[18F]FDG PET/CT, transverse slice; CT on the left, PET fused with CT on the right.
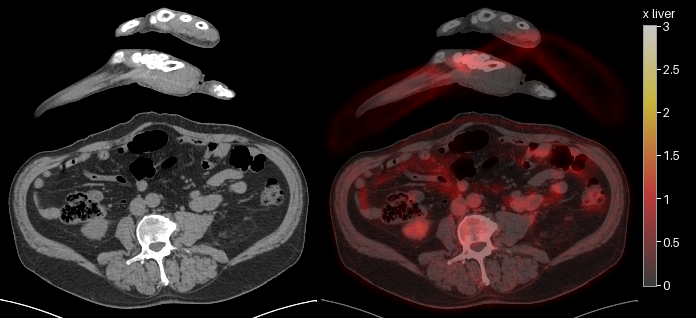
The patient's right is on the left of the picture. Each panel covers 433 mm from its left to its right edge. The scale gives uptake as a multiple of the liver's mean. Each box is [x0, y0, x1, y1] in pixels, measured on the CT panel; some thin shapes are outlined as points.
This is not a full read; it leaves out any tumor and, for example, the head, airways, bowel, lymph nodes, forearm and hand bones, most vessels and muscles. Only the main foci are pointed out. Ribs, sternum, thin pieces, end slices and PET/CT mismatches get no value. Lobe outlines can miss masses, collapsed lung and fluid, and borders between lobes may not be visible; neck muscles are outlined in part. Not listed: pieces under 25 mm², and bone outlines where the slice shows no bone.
Abdomen.
On this slice:
- Right kidney: [81, 220, 107, 237]; about 1.0 x liver
- Aorta: [144, 194, 159, 207]; about 0.7 x liver
- IVC: [129, 198, 145, 214]; about 0.7 x liver
- Left paraspinal muscles: [166, 253, 213, 289]; about 0.2 x liver
- Right paraspinal muscles: [108, 262, 159, 292]; about 0.3 x liver
- Left psoas muscle: [176, 212, 207, 244]; about 0.2 x liver
- Right psoas muscle: [116, 218, 133, 249]; about 0.3 x liver
- Vertebra: [127, 216, 175, 284]; about 0.7 x liver